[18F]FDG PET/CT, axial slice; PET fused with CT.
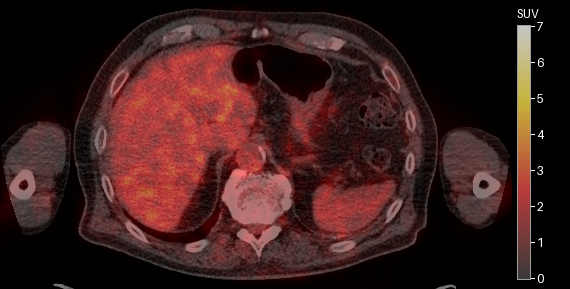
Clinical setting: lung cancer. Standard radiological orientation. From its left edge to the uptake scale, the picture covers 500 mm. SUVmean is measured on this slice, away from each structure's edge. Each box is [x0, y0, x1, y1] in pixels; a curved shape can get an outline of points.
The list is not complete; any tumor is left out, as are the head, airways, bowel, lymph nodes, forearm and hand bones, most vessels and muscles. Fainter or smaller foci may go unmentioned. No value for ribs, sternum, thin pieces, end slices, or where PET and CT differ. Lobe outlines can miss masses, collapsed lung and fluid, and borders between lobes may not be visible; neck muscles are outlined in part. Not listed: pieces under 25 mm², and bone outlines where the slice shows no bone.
Lower chest and upper abdomen.
Outlined structures:
- Liver: [107, 45, 256, 229]; SUVmean 2.2
- Right lower lobe: outline 217,210 210,229 197,240 166,240 144,229 163,234 193,233 207,224
- Spleen: [312, 181, 394, 232]; SUVmean 1.8
- Stomach: [229, 42, 333, 144]; SUVmean 0.4
- Aorta: [235, 142, 265, 170]; SUVmean 1.9
- Inferior vena cava: [214, 141, 222, 149]
- Left deep back muscles: [264, 238, 317, 264]; SUVmean 0.5
- Right deep back muscles: [197, 241, 253, 264]; SUVmean 0.9
- Left humerus: [473, 172, 499, 198]; SUVmean 0.5
- Right humerus: [10, 169, 34, 199]; SUVmean 0.8
- Vertebrae (parts of two levels): [234, 170, 243, 175] and outline 232,173 239,174 233,184 237,209 247,213 254,207 259,208 263,216 273,216 271,221 241,223 232,217 231,210 221,198 and [269, 176, 290, 192] and [266, 225, 279, 232] and outline 238,231 251,234 257,241 263,237 264,233 268,234 272,231 277,231 277,233 276,237 263,245 258,257 254,247 248,241 238,237
- Right ribs: [111, 70, 128, 93] and [95, 127, 105, 150] and [101, 174, 113, 200] and [126, 221, 146, 241] and [184, 241, 206, 251]
- Left ribs: [381, 65, 399, 90] and [406, 111, 414, 129] and [406, 153, 413, 172] and [386, 199, 402, 221] and [331, 241, 354, 250]